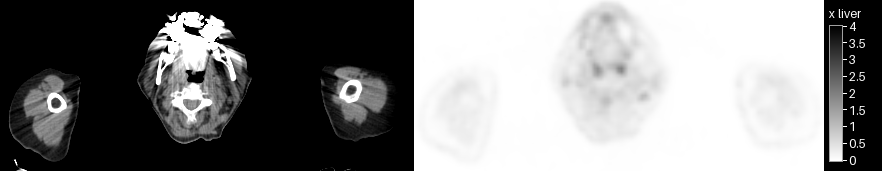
PET/CT with FDG, transverse slice; CT on the left, PET in inverted gray scale on the right.
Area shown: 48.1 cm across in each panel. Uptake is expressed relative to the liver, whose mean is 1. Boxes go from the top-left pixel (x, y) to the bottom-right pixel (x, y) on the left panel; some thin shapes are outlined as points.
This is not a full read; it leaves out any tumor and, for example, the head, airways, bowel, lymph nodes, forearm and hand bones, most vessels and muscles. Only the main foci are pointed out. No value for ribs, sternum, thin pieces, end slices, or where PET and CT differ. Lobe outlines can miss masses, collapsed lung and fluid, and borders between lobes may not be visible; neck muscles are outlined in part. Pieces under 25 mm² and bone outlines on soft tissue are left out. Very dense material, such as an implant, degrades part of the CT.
Level of the upper cervical spine.
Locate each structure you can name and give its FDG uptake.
Left humerus, (341, 79) to (362, 102), mean uptake 0.2 times the liver's. The right humerus is at (47, 92) to (65, 112), mean uptake 0.2 times the liver's. Cervical vertebrae (parts of two levels) at (190, 84) to (197, 92) and (171, 88) to (211, 122).
A focus of increased uptake lies at the level of the upper neck, left of the midline, in front of the spine, at (202, 65) to (210, 73); peak uptake 1.9 times the liver's mean. There is a focus of increased uptake at the level of the upper neck, right of the midline, in front of the spine (peak uptake 1.7 times the liver's mean), at (180, 65) to (186, 74).